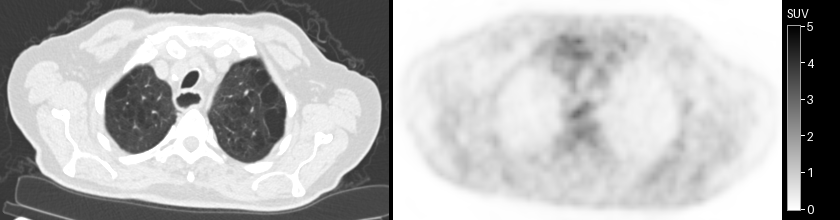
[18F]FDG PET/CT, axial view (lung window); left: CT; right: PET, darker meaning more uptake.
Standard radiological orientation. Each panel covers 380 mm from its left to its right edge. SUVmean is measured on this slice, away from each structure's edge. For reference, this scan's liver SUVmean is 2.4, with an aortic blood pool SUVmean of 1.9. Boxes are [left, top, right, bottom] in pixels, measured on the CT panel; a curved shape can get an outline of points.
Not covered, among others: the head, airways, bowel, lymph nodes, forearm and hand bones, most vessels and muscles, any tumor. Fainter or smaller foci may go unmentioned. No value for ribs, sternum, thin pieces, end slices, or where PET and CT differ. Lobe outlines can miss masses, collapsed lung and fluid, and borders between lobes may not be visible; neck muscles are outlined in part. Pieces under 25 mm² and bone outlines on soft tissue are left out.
The slice passes through the chest.
Structures:
Upper lobe of the left lung: [207, 57, 285, 162]; mean SUV 0.3, well below the liver
Upper lobe of the right lung: [104, 64, 177, 153]; mean SUV 0.4, well below the liver
Left paraspinal muscles: [195, 158, 223, 180]; mean SUV 0.9
Right paraspinal muscles: [155, 155, 185, 176]; mean SUV 1.0
Left clavicle: [213, 44, 231, 56]
Right clavicle: [166, 39, 185, 58]; mean SUV 2.3
Left scapula: outline 318,132 331,135 331,139 318,145 313,157 300,167 298,179 303,194 293,194 293,182 286,175 268,175 254,186 262,175 277,171 293,173 312,154 314,138
Right scapula: outline 53,109 68,111 69,134 78,148 103,160 112,172 98,160 85,155 75,159 72,175 64,171 72,157 73,147 66,136 63,121 52,114
Sternum: [170, 26, 228, 47]
Vertebrae (parts of two levels): [183, 111, 202, 119] and outline 183,120 184,124 192,126 203,120 206,129 203,142 219,155 220,164 206,154 191,162 177,153 169,154 163,160 157,159 163,149 177,140 178,124 and [187, 172, 193, 180]
Right ribs: outline 149,37 154,37 153,45 156,49 154,56 146,62 135,63 123,73 129,61 138,54 146,38 and [95, 92, 105, 113] and outline 173,127 175,132 173,139 155,155 137,162 123,162 120,159 152,149 167,136 and [98, 134, 109, 150]
Left ribs: [235, 34, 256, 57] and [286, 94, 294, 116] and [207, 130, 217, 147] and [278, 135, 290, 154] and [244, 163, 271, 171]